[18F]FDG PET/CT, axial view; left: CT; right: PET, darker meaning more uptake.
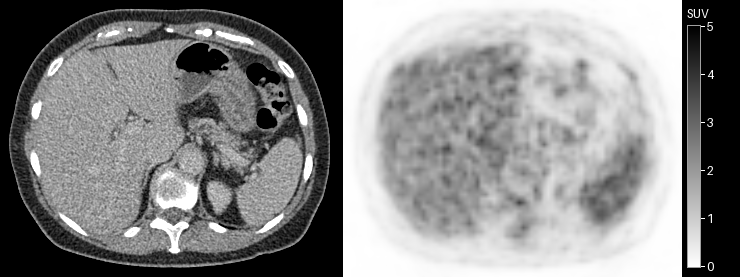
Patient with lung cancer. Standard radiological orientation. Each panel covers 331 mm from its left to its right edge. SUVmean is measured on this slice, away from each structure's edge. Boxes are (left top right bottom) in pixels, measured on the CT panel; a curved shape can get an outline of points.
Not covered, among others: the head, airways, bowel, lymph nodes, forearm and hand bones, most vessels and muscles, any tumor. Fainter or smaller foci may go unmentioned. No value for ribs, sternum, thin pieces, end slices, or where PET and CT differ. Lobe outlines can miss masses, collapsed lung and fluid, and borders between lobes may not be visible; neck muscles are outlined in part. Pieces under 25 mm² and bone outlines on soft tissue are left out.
Abdominal level.
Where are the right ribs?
At (49 57 62 75) and (32 102 40 118) and (31 151 39 173) and (60 213 83 233) and (124 227 139 236).
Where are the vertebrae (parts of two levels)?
Outline 191,188 196,190 196,201 190,207 183,209 177,206 161,206 160,202 183,201 191,192 and (154 217 160 223) and outline 161,222 170,224 172,227 180,222 187,224 187,227 184,227 177,237 177,247 179,248 177,252 169,250 172,246 171,236 165,230 151,226 151,224.
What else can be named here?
Right adrenal gland: (141 164 154 189)
Stomach: (171 40 254 130); SUVmean about 1.2
Liver: (37 39 188 233); SUVmean about 2.2
Left deep back muscles: (180 225 242 252); SUVmean about 0.7
Spleen: (237 137 302 224); SUVmean about 2.7
Left kidney: (206 180 231 213)
Portal and splenic vein: (217 144 248 166) and (123 120 142 133)
Aorta: (178 150 203 173); SUVmean about 1.6
Left adrenal gland: (212 151 220 166)
Right deep back muscles: (117 228 168 250); SUVmean about 0.7
Inferior vena cava: (144 144 171 163); SUVmean about 2.5
Pancreas: (204 124 240 152); SUVmean about 2.0
Left ribs: (278 60 293 76) and (298 105 305 123) and (305 154 311 178) and (260 214 282 232) and (209 223 225 232)